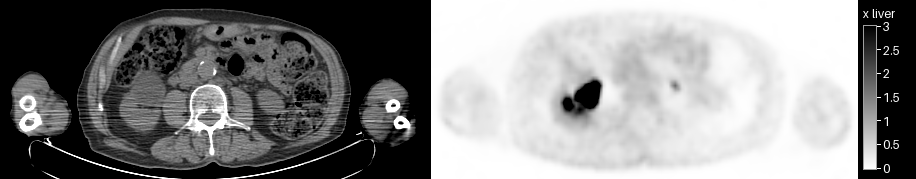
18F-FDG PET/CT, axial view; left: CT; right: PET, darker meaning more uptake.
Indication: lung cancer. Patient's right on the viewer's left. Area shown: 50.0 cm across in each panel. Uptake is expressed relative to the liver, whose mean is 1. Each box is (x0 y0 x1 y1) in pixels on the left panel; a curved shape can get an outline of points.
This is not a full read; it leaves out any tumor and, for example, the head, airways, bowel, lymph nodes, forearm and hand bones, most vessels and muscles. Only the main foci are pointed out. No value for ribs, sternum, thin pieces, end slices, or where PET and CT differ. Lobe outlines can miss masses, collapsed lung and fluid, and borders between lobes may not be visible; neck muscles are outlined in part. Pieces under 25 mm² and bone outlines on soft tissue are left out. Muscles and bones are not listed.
Abdomen.
| Structure | Location | Uptake |
|---|---|---|
| left kidney | (256 89 282 112) | - |
| right kidney | (122 89 159 130) | - |
| stomach | (204 25 226 39) | mean uptake 0.4 times the liver's |
| aorta | (197 62 216 79) | mean uptake 0.8 times the liver's |
| inferior vena cava | (181 73 196 86) | - |
Increased uptake in or close to the right kidney lies at (131 80 170 114); peak above 3 times the liver's mean, the top of the scale.